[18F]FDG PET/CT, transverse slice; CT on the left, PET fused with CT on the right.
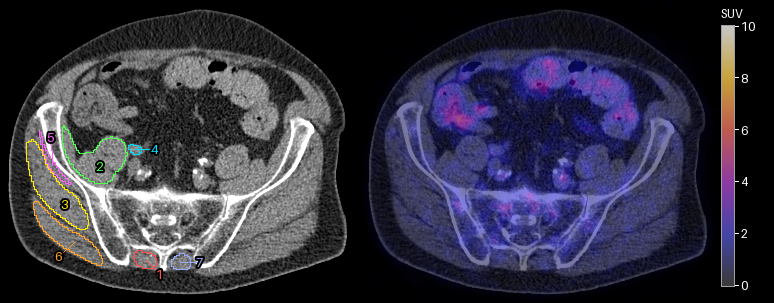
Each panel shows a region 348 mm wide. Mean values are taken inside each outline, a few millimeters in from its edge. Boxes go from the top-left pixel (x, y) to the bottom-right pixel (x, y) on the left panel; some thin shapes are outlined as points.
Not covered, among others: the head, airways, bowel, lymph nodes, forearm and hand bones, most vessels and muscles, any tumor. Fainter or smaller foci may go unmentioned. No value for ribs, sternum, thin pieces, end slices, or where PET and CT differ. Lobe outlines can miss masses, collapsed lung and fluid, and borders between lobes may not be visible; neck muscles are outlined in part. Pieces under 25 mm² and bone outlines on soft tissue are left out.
Pelvis.
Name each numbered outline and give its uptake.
1: right paraspinal muscles, mean SUV 1.1
2: right iliopsoas muscle, mean SUV 1.1
3: right gluteus medius, mean SUV 0.7
4: right iliac artery
5: right gluteus minimus
6: right gluteus maximus, mean SUV 0.7
7: left paraspinal muscles, mean SUV 1.1
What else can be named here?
Left iliac artery: (200, 158) to (212, 166)
Left iliac vein: (194, 173) to (210, 188)
Right iliac vein: (128, 158) to (139, 174)
Left gluteus maximus: outline (303, 218) (312, 219) (312, 231) (295, 248) (233, 271) (217, 271) (219, 262) (237, 247) (286, 229); mean SUV 0.8
Left gluteus medius: outline (314, 145) (321, 155) (321, 168) (312, 200) (275, 225) (250, 237) (239, 238) (248, 216) (268, 196) (296, 177); mean SUV 0.9
Left iliopsoas muscle: (216, 129) to (289, 192); mean SUV 1.2
Left iliac bone: outline (296, 116) (309, 121) (313, 132) (295, 168) (281, 183) (263, 192) (250, 204) (229, 245) (212, 265) (197, 268) (194, 255) (225, 214) (228, 195) (244, 195) (258, 189) (279, 169) (290, 141) (291, 119); mean SUV 1.3
Right iliac bone: outline (51, 101) (62, 105) (59, 129) (68, 163) (80, 176) (105, 190) (105, 206) (125, 244) (122, 251) (125, 255) (129, 253) (125, 265) (106, 255) (94, 229) (85, 193) (49, 154) (37, 110); mean SUV 1.4
Sacrum: (106, 187) to (225, 268); mean SUV 1.7
There is also increased uptake at (89, 110) to (108, 124) (SUV up to 4.9 here), outside the named organs.